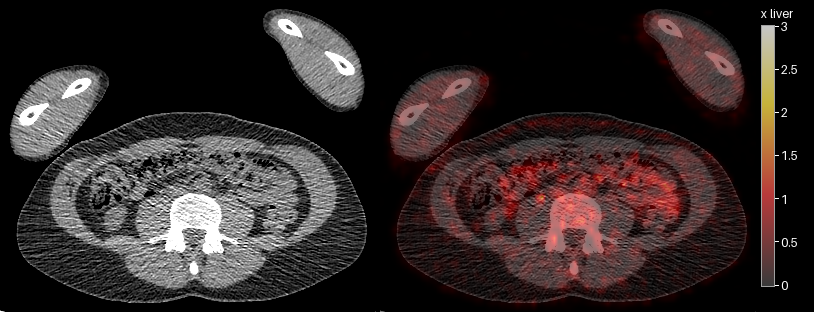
PET/CT with FDG, axial slice; CT on the left, PET fused with CT on the right.
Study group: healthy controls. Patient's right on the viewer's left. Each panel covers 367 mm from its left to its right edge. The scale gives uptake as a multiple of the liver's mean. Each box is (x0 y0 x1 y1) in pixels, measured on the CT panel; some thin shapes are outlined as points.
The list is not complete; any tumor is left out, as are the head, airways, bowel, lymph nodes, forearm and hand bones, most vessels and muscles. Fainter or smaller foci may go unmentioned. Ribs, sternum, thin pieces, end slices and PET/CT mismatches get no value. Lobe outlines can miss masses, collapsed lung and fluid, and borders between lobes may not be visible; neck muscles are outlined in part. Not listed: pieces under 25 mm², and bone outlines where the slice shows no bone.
The slice passes through the abdomen.
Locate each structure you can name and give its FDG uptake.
On this slice:
- Right kidney: (103 204 128 230)
- Aorta: (194 178 211 192)
- Left deep back muscles: (202 247 260 286); mean uptake 0.2 times the liver's
- Right deep back muscles: (128 247 187 286); mean uptake 0.2 times the liver's
- Left psoas: (221 194 252 235); mean uptake 0.2 times the liver's
- Right psoas: (136 196 169 235); mean uptake 0.3 times the liver's
- Vertebrae (parts of two levels): (150 194 236 252) and (176 242 184 250) and (204 243 212 253) and (190 263 196 273); mean uptake 0.8 times the liver's